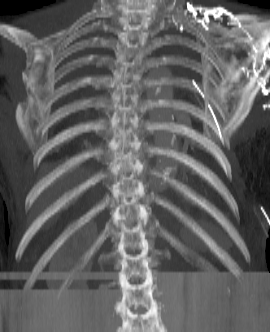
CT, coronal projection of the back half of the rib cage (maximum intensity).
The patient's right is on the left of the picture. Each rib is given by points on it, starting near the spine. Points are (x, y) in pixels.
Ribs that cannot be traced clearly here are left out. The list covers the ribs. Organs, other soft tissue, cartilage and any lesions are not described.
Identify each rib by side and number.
Left rib 1: (168, 8)
Right rib 2: (86, 18)
Left rib 2: (187, 15) (205, 32)
Right rib 3: (105, 28) (85, 30) (62, 45)
Left rib 3: (165, 24) (186, 28)
Right rib 4: (104, 43) (83, 44) (60, 56)
Left rib 4: (163, 41) (184, 41) (204, 51)
Right rib 5: (101, 60) (81, 61) (58, 75)
Left rib 5: (160, 61) (181, 61) (201, 68)
Right rib 6: (99, 81) (78, 83) (56, 95)
Left rib 6: (157, 81) (178, 81) (198, 89)
Right rib 7: (97, 101) (76, 106) (55, 118)
Left rib 7: (155, 102) (176, 105) (196, 113)
Right rib 8: (96, 125) (75, 130) (55, 144)
Left rib 8: (154, 125) (175, 128) (196, 138)
Right rib 9: (96, 150) (76, 161) (56, 175)
Left rib 9: (155, 150) (176, 156) (197, 168)
Right rib 10: (98, 176) (78, 191) (59, 205)
Left rib 10: (156, 172) (178, 187) (201, 203)
Right rib 11: (101, 205) (81, 221) (62, 238)
Left rib 11: (159, 199) (181, 216) (204, 238)
Right rib 12: (104, 235) (85, 259) (67, 282)
Left rib 12: (162, 232) (185, 252) (207, 268)